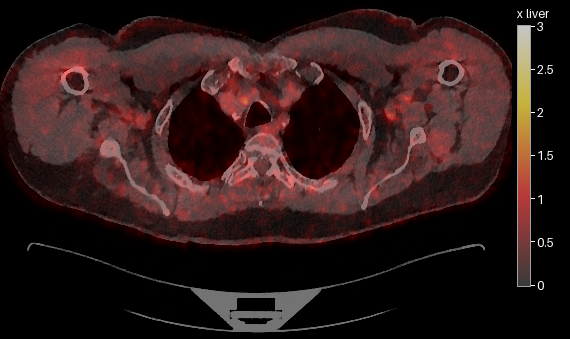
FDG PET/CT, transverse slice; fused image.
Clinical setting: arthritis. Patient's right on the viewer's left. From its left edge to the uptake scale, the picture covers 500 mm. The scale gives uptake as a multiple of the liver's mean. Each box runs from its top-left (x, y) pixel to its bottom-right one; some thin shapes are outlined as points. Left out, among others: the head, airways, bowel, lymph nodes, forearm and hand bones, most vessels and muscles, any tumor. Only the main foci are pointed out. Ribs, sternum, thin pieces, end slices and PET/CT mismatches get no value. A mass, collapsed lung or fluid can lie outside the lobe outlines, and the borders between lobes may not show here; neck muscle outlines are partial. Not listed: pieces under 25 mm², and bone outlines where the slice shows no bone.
Chest.
| Structure | Location | Uptake |
|---|---|---|
| left upper lobe | (282, 78) to (360, 178) | mean uptake 0.2 times the liver's |
| right upper lobe | (167, 87) to (243, 181) | mean uptake 0.2 times the liver's |
| left deep back muscles | (266, 180) to (296, 204) | mean uptake 0.5 times the liver's |
| right deep back muscles | (221, 179) to (257, 204) | mean uptake 0.5 times the liver's |
| left humerus | (439, 59) to (464, 84) | mean uptake 0.2 times the liver's |
| right humerus | (61, 65) to (88, 94) | mean uptake 0.4 times the liver's |
| left scapula | outline (414, 128) (423, 130) (426, 141) (410, 150) (406, 166) (398, 175) (391, 176) (372, 191) (369, 203) (364, 209) (362, 205) (375, 185) (404, 166) (410, 149) (410, 134) | mean uptake 0.4 times the liver's |
| right scapula | outline (104, 141) (117, 142) (131, 180) (147, 194) (160, 200) (168, 210) (168, 215) (163, 213) (157, 203) (130, 184) (119, 161) (101, 155) | mean uptake 0.4 times the liver's |
| sternum | (232, 53) to (294, 75) | - |
| vertebrae (parts of two levels) | (247, 134) to (280, 152) and (227, 156) to (260, 184) and outline (267, 156) (275, 159) (275, 166) (287, 174) (292, 182) (291, 187) (285, 186) (274, 176) (267, 178) (265, 174) (272, 167) (270, 162) (265, 160) | mean uptake 0.6 times the liver's |
| right ribs | (201, 69) to (217, 93) and (155, 97) to (171, 131) and (222, 152) to (245, 179) and (164, 165) to (194, 190) | - |
| left ribs | (312, 62) to (319, 70) and (315, 74) to (322, 82) and (358, 100) to (371, 136) and outline (281, 154) (283, 161) (303, 177) (340, 181) (327, 190) (304, 187) (287, 172) (280, 159) | - |